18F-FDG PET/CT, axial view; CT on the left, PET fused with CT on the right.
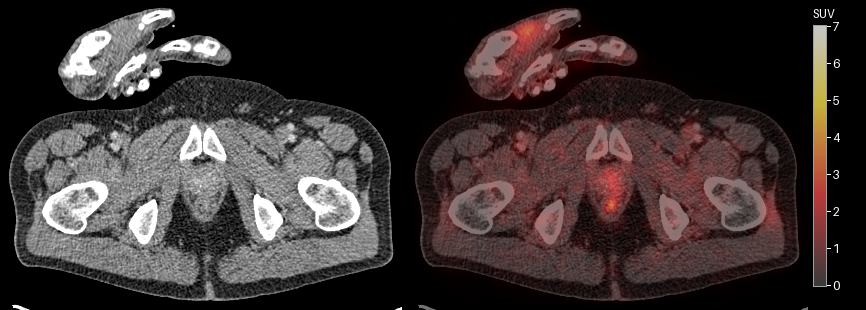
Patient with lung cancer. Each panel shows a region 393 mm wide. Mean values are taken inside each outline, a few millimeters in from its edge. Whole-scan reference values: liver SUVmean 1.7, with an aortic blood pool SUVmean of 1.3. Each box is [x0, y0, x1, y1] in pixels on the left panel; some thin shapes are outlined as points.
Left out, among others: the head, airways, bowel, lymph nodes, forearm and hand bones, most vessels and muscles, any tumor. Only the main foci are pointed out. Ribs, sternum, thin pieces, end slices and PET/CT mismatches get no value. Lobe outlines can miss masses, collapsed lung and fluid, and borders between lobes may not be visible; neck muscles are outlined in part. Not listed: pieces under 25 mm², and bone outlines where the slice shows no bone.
The slice passes through the pelvis.
On this slice:
- Left gluteus maximus: [221, 226, 374, 282]; SUVmean 0.4
- Right gluteus maximus: [35, 233, 193, 283]; SUVmean 0.4
- Left iliopsoas: [295, 140, 328, 171]; SUVmean 0.6
- Right iliopsoas: [78, 146, 110, 174]; SUVmean 0.7
- Left ischium: [254, 193, 282, 240]; SUVmean 0.8
- Left pubic body: [203, 127, 225, 162]; SUVmean 0.9
- Right ischium: [129, 200, 157, 243]; SUVmean 0.8
- Right pubic body: [180, 126, 200, 160]; SUVmean 1.0
- Left femur: [298, 177, 359, 230]; SUVmean 0.3
- Right femur: [42, 181, 107, 233]; SUVmean 0.4